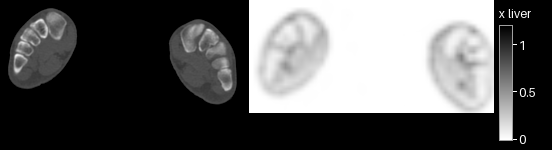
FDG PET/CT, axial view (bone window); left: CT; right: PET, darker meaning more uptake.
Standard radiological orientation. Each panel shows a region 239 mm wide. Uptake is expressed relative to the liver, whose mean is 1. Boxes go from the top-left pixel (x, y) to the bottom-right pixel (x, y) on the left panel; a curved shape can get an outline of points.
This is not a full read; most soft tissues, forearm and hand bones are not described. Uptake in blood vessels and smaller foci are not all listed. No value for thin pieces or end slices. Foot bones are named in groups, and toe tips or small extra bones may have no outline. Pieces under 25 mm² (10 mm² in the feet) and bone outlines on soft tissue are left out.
The slice passes through the ankles or feet.
The left tarsal and metatarsal bones are at (181, 24) to (232, 90), mean uptake 0.3 times the liver's. The right metatarsal bones are at (13, 12) to (66, 74), mean uptake 0.2 times the liver's.